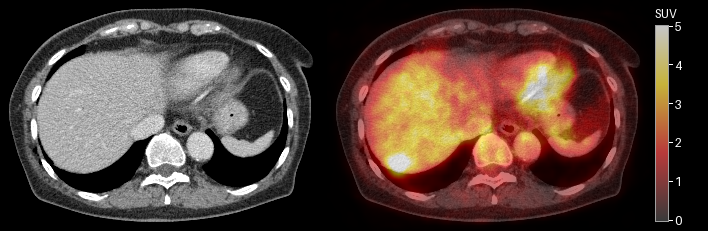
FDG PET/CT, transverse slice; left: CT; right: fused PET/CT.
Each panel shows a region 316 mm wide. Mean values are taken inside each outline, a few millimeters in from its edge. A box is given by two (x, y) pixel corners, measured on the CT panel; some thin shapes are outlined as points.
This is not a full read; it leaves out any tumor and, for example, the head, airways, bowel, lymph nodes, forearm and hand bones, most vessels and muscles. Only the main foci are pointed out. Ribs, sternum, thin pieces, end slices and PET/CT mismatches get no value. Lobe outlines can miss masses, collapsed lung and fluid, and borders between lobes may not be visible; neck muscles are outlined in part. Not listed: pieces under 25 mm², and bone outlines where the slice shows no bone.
Level of the lung bases and upper abdomen.
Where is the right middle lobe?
At (54, 46)-(83, 70).
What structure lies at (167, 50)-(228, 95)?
Right ventricle, SUVmean 2.6, similar to the liver.
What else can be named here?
Left deep back muscles: (172, 183)-(223, 206); SUVmean 0.7
Liver: (38, 53)-(165, 172); SUVmean 2.8 outside the focus
Aorta: (186, 131)-(213, 159); SUVmean 2.5, similar to the liver
Spleen: (223, 131)-(273, 156); SUVmean 2.3, below the liver
Right lower lobe: outline (146, 139) (148, 141) (133, 175) (111, 189) (100, 192) (81, 190) (67, 184) (55, 172) (54, 167) (64, 178) (72, 180) (97, 173) (121, 159) (134, 143); SUVmean 0.7, well below the liver
Inferior vena cava: (132, 114)-(163, 139); SUVmean 2.7, similar to the liver
Stomach: (212, 99)-(247, 133); SUVmean 2.4, similar to the liver
Left ribs: (257, 45)-(271, 56) and (280, 77)-(290, 90) and (288, 110)-(291, 127) and (277, 148)-(288, 167) and (227, 185)-(256, 195)
Left lower lobe: outline (284, 114) (287, 116) (287, 133) (282, 150) (262, 178) (250, 184) (231, 186) (217, 181) (204, 170) (203, 166) (211, 161) (215, 152) (214, 140) (207, 130) (216, 136) (227, 153) (248, 159) (259, 156) (277, 141) (283, 129); SUVmean 0.4, well below the liver
Vertebrae (parts of two levels): (146, 134)-(185, 165) and (141, 173)-(188, 187) and (164, 196)-(170, 202)
Myocardium: (218, 65)-(243, 93); peak above SUV 5, the top of the scale
Right ribs: (49, 50)-(63, 64) and (32, 86)-(40, 99) and (30, 120)-(36, 138) and (41, 160)-(56, 178) and (78, 191)-(106, 199)
Right deep back muscles: (114, 187)-(162, 206); SUVmean 0.8
A focus of increased uptake lies in the liver, at (61, 153)-(84, 172); peak above SUV 5, the top of the scale.